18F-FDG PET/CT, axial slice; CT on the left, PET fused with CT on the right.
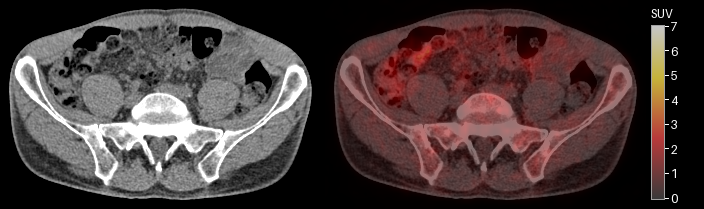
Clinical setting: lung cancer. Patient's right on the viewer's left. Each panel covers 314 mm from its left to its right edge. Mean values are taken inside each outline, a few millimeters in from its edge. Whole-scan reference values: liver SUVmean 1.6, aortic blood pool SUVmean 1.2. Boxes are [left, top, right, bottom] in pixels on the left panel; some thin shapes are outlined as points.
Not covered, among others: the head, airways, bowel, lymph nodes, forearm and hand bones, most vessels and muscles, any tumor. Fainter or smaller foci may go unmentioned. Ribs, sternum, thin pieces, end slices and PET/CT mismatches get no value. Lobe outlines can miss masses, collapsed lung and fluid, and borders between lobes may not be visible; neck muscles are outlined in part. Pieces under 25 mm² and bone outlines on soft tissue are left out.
Pelvis.
On this slice:
Left iliac artery: [181, 85, 192, 97]
Right iliac artery: [129, 79, 141, 91]
Left iliac vein: [156, 82, 186, 100]
Right iliac vein: [124, 92, 138, 106]
Left deep back muscles: [164, 158, 197, 189]; SUVmean 0.6
Right deep back muscles: [116, 155, 152, 188]; SUVmean 0.5
Right gluteus maximus: [73, 170, 86, 174]
Left gluteus medius: outline 301,96 302,112 291,131 269,154 232,171 224,168 224,162 236,147 288,110; SUVmean 0.6
Right gluteus medius: outline 18,92 28,96 42,112 88,147 91,153 88,166 76,165 33,137 16,101; SUVmean 0.7
Left iliopsoas: [198, 79, 280, 128]; SUVmean 0.7
Right iliopsoas: [55, 75, 121, 121]; SUVmean 0.8
Left ilium: outline 290,64 300,65 305,73 306,83 300,94 288,108 242,137 221,159 217,178 207,183 199,172 199,162 218,145 227,130 246,129 272,108; SUVmean 1.1
Right ilium: outline 25,55 34,58 41,89 61,115 76,124 97,124 101,140 117,161 108,185 95,174 95,158 84,138 56,120 22,88 15,70 19,59; SUVmean 1.0
Sacrum: [99, 118, 221, 163]; SUVmean 1.2
Vertebra: [132, 93, 186, 117]; SUVmean 1.6